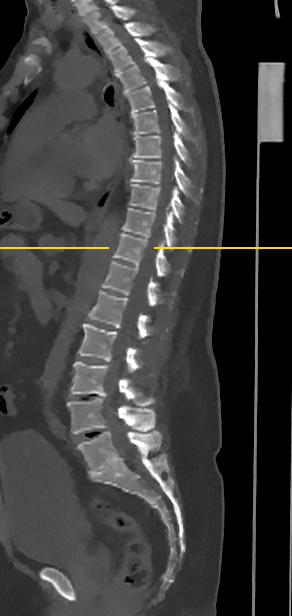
Sagittal CT along the spine; the yellow line, broken over the vertebra, marks the level of the next picture.
The line crosses the T11 vertebral body.
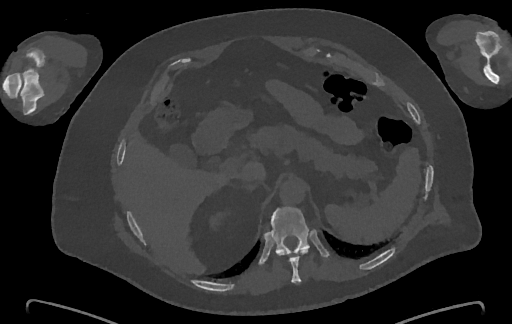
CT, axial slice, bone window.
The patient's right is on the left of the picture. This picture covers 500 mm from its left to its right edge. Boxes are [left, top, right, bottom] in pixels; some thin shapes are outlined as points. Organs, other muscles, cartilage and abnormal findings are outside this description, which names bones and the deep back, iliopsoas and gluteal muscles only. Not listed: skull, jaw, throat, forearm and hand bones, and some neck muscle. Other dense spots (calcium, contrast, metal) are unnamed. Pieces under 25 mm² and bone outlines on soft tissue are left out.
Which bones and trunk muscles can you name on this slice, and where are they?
[{"structure": "part of T10", "location": "[292, 258, 300, 283]"}, {"structure": "T11", "location": "[272, 207, 309, 254]"}, {"structure": "left rib 7", "location": "[372, 73, 384, 86]"}, {"structure": "left rib 8", "location": "[408, 102, 419, 123]"}, {"structure": "left rib 9", "location": "[425, 165, 433, 200]"}, {"structure": "left rib 10", "location": "[360, 248, 394, 269]"}, {"structure": "left rib 11", "location": "[309, 230, 329, 257]"}, {"structure": "right rib 8", "location": "[117, 139, 125, 164]"}, {"structure": "right rib 9", "location": "[127, 211, 145, 244]"}, {"structure": "right rib 10", "location": "[192, 281, 233, 291]"}, {"structure": "right rib 11", "location": "[258, 239, 273, 264]"}, {"structure": "left humerus", "location": "[476, 31, 503, 83]"}, {"structure": "right humerus", "location": "[20, 67, 43, 113]"}, {"structure": "left paraspinal muscles", "location": "[300, 256, 351, 280]"}, {"structure": "right paraspinal muscles", "location": "[244, 261, 290, 291]"}]